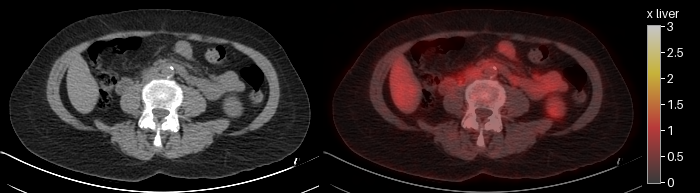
[18F]FDG PET/CT, axial slice; CT on the left, PET fused with CT on the right.
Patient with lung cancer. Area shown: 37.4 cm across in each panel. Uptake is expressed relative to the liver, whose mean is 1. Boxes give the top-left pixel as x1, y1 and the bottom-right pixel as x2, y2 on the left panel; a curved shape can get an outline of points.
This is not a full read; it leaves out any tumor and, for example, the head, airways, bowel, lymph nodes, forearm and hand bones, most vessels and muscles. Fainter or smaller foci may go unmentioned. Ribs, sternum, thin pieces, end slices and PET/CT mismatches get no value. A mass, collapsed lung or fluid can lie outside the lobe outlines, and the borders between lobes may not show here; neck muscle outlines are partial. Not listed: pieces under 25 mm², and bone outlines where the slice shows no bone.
Abdomen.
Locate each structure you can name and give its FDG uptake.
[{"structure": "left kidney", "location": "x1=223 y1=97 x2=242 y2=116"}, {"structure": "liver", "location": "x1=67 y1=55 x2=98 y2=113", "uptake": "mean uptake on this slice 0.9 times the whole liver's mean"}, {"structure": "aorta", "location": "x1=161 y1=66 x2=173 y2=77"}, {"structure": "inferior vena cava", "location": "x1=145 y1=74 x2=156 y2=79"}, {"structure": "left deep back muscles", "location": "x1=164 y1=126 x2=209 y2=157", "uptake": "mean uptake 0.3 times the liver's"}, {"structure": "right deep back muscles", "location": "x1=113 y1=126 x2=152 y2=157", "uptake": "mean uptake 0.3 times the liver's"}, {"structure": "left psoas", "location": "x1=184 y1=88 x2=204 y2=116", "uptake": "mean uptake 0.3 times the liver's"}, {"structure": "right psoas", "location": "x1=120 y1=84 x2=140 y2=112", "uptake": "mean uptake 0.4 times the liver's"}, {"structure": "vertebrae (parts of two levels)", "location": "x1=140 y1=80 x2=181 y2=131 and x1=144 y1=120 x2=154 y2=128 and x1=162 y1=121 x2=172 y2=129 and x1=155 y1=135 x2=160 y2=145"}]